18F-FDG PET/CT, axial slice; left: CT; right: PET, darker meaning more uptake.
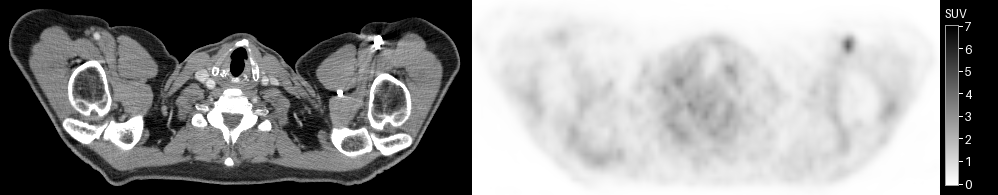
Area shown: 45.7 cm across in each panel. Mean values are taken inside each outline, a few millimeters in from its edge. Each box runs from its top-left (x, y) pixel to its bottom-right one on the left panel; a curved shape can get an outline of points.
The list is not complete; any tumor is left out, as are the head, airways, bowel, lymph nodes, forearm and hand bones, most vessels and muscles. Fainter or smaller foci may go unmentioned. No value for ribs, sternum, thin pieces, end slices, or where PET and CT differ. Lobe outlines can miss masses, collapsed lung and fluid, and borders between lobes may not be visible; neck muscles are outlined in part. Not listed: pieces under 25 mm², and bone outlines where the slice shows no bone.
Level of the lower cervical spine.
Outlined structures:
Left deep back muscles (part): (237, 130) to (267, 159); SUVmean 1.5
Right deep back muscles (part): (194, 129) to (222, 157); SUVmean 1.8
Left clavicle: (329, 126) to (371, 155); SUVmean 0.9
Right clavicle: (105, 114) to (144, 148); SUVmean 0.9
Left humerus: (368, 73) to (411, 131); SUVmean 0.5
Right humerus: (68, 60) to (111, 118); SUVmean 0.6
Left scapula: (368, 129) to (410, 156); SUVmean 0.7
Right scapula: (64, 117) to (109, 144); SUVmean 0.8
Vertebrae (parts of three levels): (225, 89) to (239, 94) and (208, 97) to (267, 142) and (195, 104) to (208, 111) and (192, 114) to (205, 126) and (259, 120) to (270, 129) and (225, 158) to (233, 165); SUVmean 2.3